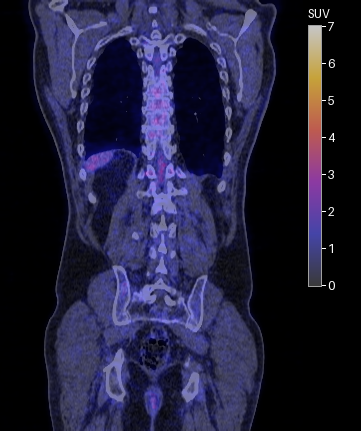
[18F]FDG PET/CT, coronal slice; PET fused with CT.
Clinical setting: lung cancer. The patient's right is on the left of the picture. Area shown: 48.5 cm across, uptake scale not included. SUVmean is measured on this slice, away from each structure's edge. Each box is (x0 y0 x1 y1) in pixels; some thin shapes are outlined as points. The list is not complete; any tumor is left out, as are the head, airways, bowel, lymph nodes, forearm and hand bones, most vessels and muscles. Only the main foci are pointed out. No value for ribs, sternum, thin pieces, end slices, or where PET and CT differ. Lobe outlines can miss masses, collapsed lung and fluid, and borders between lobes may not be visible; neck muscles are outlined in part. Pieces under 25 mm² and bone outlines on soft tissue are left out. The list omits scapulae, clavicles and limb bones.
The plane lies in the back part of the trunk.
Anatomy and uptake:
Liver: (86 152 111 171); mean SUV 1.9
Lower lobe of the left lung: (173 43 223 175); mean SUV 0.4
Lower lobe of the right lung: (84 69 140 156); mean SUV 0.4
Upper lobe of the left lung: (185 39 197 44)
Upper lobe of the right lung: (94 39 138 95); mean SUV 0.4
Left paraspinal muscles: (168 197 210 284) and (157 4 176 35); mean SUV 0.8
Right paraspinal muscles: (122 238 154 271) and (131 2 151 35) and (129 206 154 235) and (136 277 143 284); mean SUV 0.7
Left gluteus maximus: (211 302 254 430); mean SUV 0.6
Right gluteus maximus: (57 300 97 428); mean SUV 0.6
Left gluteus medius: (205 283 222 319); mean SUV 0.7
Right gluteus medius: (88 268 115 318); mean SUV 0.8
Left pelvic bone: (188 275 206 331) and (182 373 198 400) and (185 358 189 366); mean SUV 1.0
Right pelvic bone: (112 264 129 325) and (103 349 123 400); mean SUV 0.9
Sacrum: (127 292 189 327) and (164 294 175 306); mean SUV 1.0
Vertebrae (parts of 17 levels): (149 7 156 12) and (152 21 156 27) and (151 30 160 38) and (138 34 175 50) and (144 49 153 59) and (159 49 167 59) and (146 66 154 80) and (159 66 166 80) and (145 81 168 95) and (144 97 170 110) and (144 112 170 126) and (145 127 170 145) and (162 144 170 158) and (146 146 154 158) and (165 163 173 177) and (146 165 154 179) and outline 151,182 154,187 154,194 157,197 159,193 167,194 168,182 172,184 176,191 184,189 186,192 184,194 178,194 177,192 170,195 170,211 166,211 162,203 159,209 155,211 155,197 152,194 150,196 146,194 138,196 137,194 137,191 146,191 and (151 204 154 213) and (171 204 175 213) and (155 216 165 229) and (169 223 172 226) and (150 223 156 237) and (169 225 175 237) and (132 232 137 237) and (159 234 165 252) and (149 247 154 256) and (171 251 173 256) and (155 257 166 273) and (146 279 175 293); mean SUV 1.5
Right ribs: outline 126,26 128,26 128,27 129,28 130,28 130,31 129,31 128,32 128,33 126,33 125,34 125,35 118,35 117,36 112,36 111,37 111,38 110,38 109,39 109,40 108,40 107,41 107,42 105,42 104,43 104,44 102,44 101,45 101,46 99,46 98,47 97,50 94,50 94,49 95,49 96,48 96,45 97,45 98,44 98,41 99,41 100,40 100,39 102,39 103,38 103,37 107,37 108,36 114,36 115,35 115,34 116,34 117,33 117,32 119,32 120,31 120,30 122,30 123,29 123,28 125,28 126,27 and (129 37 137 44) and (137 49 142 57) and (87 58 95 68) and (142 62 146 72) and (84 73 90 83) and (143 77 146 85) and (82 88 88 98) and (80 103 86 113) and (142 107 144 113) and (77 122 83 132) and (142 126 143 132) and (77 144 83 156) and (142 146 145 153) and (80 169 85 179) and (138 171 143 177) and (88 193 95 201)
Left ribs: (185 24 204 35) and (174 34 184 42) and (210 43 219 53) and (169 49 175 55) and (216 58 224 66) and (166 60 171 72) and (219 71 227 81) and (167 75 170 85) and (223 88 228 100) and (169 92 171 98) and (225 107 229 119) and (171 126 173 132) and (225 127 231 141) and (172 146 175 153) and (224 152 229 166) and (176 169 184 177) and (218 182 224 190)